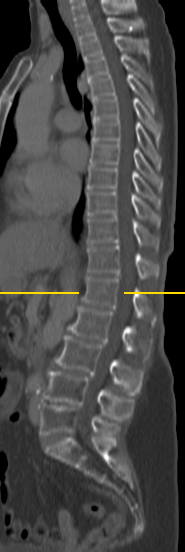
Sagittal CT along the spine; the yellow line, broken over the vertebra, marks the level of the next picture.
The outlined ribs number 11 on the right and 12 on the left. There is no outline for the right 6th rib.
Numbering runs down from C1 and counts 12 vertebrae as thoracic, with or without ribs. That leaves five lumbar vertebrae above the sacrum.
The line runs through the body of L1.
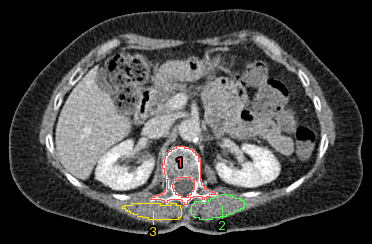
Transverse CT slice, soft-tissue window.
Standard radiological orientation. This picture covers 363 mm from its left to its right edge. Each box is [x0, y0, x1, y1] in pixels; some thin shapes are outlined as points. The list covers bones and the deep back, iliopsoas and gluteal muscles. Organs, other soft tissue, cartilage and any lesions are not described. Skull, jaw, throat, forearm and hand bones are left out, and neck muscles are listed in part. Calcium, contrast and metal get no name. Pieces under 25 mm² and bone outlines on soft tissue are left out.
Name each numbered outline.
1: L1 vertebra
2: left deep back muscles
3: right deep back muscles
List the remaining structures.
Left 8th rib: [299, 71, 307, 83]
Left 9th rib: [314, 97, 320, 110]
Left 10th rib: [321, 134, 327, 156]
Left 11th rib: [287, 178, 303, 191]
Left 12th rib: [245, 192, 260, 196]
Right 8th rib: [70, 68, 81, 83]
Right 9th rib: [54, 94, 61, 107]
Right 10th rib: [47, 134, 52, 151]
Right 11th rib: [65, 174, 78, 184]
Right 12th rib: [113, 194, 127, 199]
Left psoas: [207, 166, 213, 180]
Right psoas: [154, 175, 158, 184]